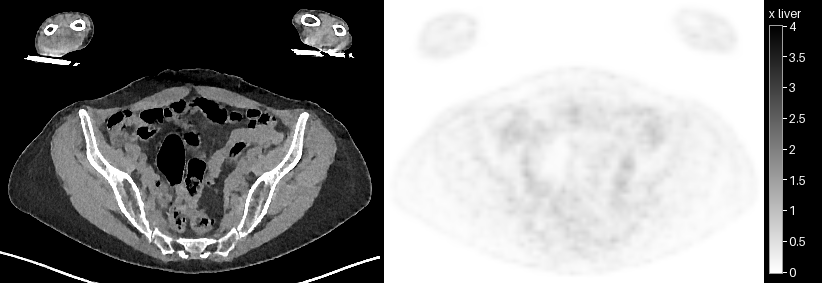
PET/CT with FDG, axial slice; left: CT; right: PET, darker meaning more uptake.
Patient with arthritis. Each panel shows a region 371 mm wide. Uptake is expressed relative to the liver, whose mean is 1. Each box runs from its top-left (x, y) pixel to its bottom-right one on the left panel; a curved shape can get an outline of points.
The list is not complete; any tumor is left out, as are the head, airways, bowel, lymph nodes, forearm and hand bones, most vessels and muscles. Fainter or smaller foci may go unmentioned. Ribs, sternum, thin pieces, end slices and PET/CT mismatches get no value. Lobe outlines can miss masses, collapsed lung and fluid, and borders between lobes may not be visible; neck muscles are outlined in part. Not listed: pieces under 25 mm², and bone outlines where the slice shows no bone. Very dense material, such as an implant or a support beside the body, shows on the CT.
The slice passes through the pelvis.
| Structure | Location | Uptake |
|---|---|---|
| right iliac artery | (140, 153) to (145, 162) | - |
| left iliac vein | (239, 160) to (249, 174) | - |
| right iliac vein | (137, 161) to (145, 172) | - |
| left gluteus maximus | outline (311, 190) (316, 192) (315, 199) (286, 228) (247, 251) (236, 252) (239, 244) (264, 229) (280, 212) | mean uptake 0.2 times the liver's |
| right gluteus maximus | outline (65, 186) (79, 190) (123, 226) (149, 240) (159, 250) (159, 256) (146, 254) (89, 220) (74, 205) | mean uptake 0.2 times the liver's |
| left gluteus medius | outline (319, 130) (324, 130) (332, 140) (332, 155) (326, 169) (315, 183) (297, 192) (276, 211) (271, 211) (280, 190) (314, 159) | mean uptake 0.2 times the liver's |
| right gluteus medius | outline (62, 129) (68, 132) (73, 159) (107, 190) (115, 200) (115, 209) (60, 179) (54, 163) (53, 140) | mean uptake 0.2 times the liver's |
| left gluteus minimus | outline (310, 121) (316, 126) (312, 159) (287, 182) (280, 183) (282, 176) (302, 157) (303, 133) | mean uptake 0.2 times the liver's |
| right gluteus minimus | outline (73, 123) (78, 123) (85, 157) (108, 186) (100, 183) (76, 159) (69, 137) | mean uptake 0.2 times the liver's |
| left iliopsoas | outline (293, 124) (292, 139) (284, 157) (269, 171) (257, 172) (251, 168) (245, 153) (253, 147) (269, 152) (284, 143) | mean uptake 0.2 times the liver's |
| right iliopsoas | (96, 132) to (138, 171) | mean uptake 0.2 times the liver's |
| left ilium | outline (303, 112) (308, 114) (308, 118) (303, 126) (299, 161) (277, 182) (259, 222) (240, 236) (250, 189) (264, 172) (283, 159) | mean uptake 0.4 times the liver's |
| right ilium | outline (80, 109) (90, 117) (100, 153) (115, 168) (125, 172) (136, 186) (148, 233) (135, 227) (121, 211) (108, 180) (89, 162) (78, 114) | mean uptake 0.4 times the liver's |
| sacrum | (152, 231) to (237, 257) | mean uptake 0.4 times the liver's |